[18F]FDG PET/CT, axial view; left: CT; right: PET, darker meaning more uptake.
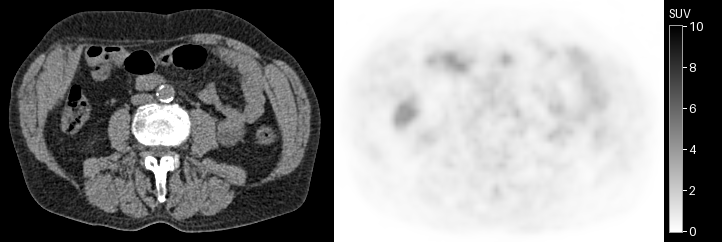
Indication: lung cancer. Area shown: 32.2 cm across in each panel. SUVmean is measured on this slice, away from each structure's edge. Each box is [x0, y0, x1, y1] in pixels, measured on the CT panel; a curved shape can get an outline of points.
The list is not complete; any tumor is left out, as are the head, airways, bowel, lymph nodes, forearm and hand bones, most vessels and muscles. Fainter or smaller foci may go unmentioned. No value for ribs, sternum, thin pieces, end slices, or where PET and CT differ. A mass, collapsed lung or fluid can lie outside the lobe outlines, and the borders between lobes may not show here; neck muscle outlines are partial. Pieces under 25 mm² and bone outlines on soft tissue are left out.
Abdominal level.
The aorta is at [156, 84, 174, 100], SUVmean about 1.4. The inferior vena cava is at [132, 94, 152, 103]. Left deep back muscles, [169, 168, 229, 216], SUVmean about 0.8. The right deep back muscles are at [89, 169, 152, 214], SUVmean about 0.7. Left psoas, [192, 111, 215, 154], SUVmean about 0.9. The right psoas is at [109, 109, 129, 150], SUVmean about 0.9. The vertebrae (parts of two levels) are at [132, 104, 188, 145] and [175, 155, 178, 167] and [146, 157, 172, 200], SUVmean about 1.4.